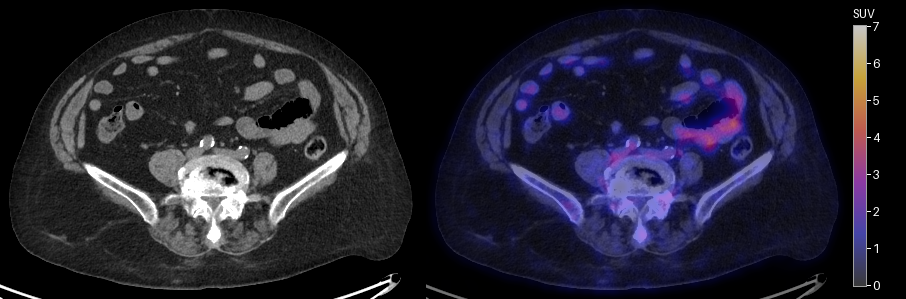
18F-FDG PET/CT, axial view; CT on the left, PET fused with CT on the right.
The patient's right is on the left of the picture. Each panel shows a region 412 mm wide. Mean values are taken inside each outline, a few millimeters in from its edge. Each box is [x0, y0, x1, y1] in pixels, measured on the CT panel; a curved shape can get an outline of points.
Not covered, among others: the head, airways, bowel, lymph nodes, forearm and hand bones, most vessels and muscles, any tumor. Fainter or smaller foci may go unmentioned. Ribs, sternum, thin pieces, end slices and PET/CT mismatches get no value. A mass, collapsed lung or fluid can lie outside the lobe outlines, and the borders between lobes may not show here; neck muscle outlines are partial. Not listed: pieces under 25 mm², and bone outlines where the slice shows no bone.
Lower abdomen, at the iliac crests.
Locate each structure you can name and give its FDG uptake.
Anatomy and uptake:
Left common iliac artery: [236, 147, 249, 158]
Right common iliac artery: [200, 136, 213, 149]
Left common iliac vein: [213, 148, 236, 158]
Right common iliac vein: [186, 147, 201, 159]
Left paraspinal muscles: [223, 219, 267, 253]; mean SUV 0.7
Right paraspinal muscles: [158, 213, 206, 256]; mean SUV 0.7
Left gluteus medius: [297, 178, 335, 204]
Right gluteus medius: outline 92,183 124,198 130,203 133,211 130,212 101,197 93,189
Left psoas muscle: [252, 153, 275, 182]; mean SUV 1.1
Right psoas muscle: [151, 150, 182, 183]; mean SUV 1.2
Left iliac bone: outline 341,152 345,152 343,161 298,195 283,216 273,223 269,214 275,198; mean SUV 1.1
Right iliac bone: outline 86,164 145,195 155,207 156,220 152,224 147,222 130,201 95,179; mean SUV 1.4
Vertebrae (parts of two levels): [166, 173, 258, 216] and [193, 206, 209, 220] and [220, 206, 236, 219] and [208, 227, 219, 238]; mean SUV 1.6